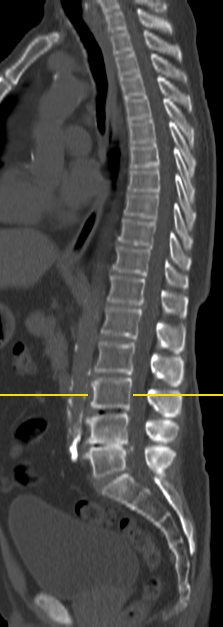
The yellow line on this side view shows where the following axial slice lies.
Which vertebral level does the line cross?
The line crosses the L3 vertebral body.
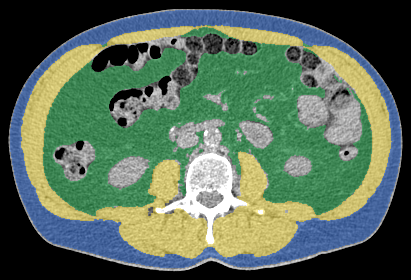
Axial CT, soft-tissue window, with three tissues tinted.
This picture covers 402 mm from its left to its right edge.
Tissue areas on this L3 slice:
Yellow: skeletal muscle, 194 cm²
Blue: subcutaneous fat, 148 cm²
Green: visceral fat, 275 cm²